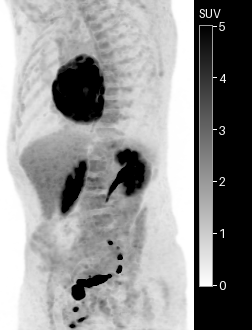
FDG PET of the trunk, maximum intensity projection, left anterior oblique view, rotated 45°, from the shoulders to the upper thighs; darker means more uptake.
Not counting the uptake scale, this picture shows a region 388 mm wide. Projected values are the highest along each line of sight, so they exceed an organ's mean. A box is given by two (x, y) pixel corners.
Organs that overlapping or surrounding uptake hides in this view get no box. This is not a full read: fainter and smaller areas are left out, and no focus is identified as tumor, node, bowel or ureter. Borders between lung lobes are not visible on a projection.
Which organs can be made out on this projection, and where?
From top to bottom:
Liver: (16, 132)-(98, 226); projected value about SUV 2.4
Spleen: (109, 137)-(155, 174); projected value about SUV 3.3
Left kidney: (107, 155)-(151, 211); peak over SUV 5, where the scale ends
Right kidney: (54, 163)-(91, 219); peak over SUV 5, where the scale ends
Urinary bladder: (72, 271)-(113, 291); peak over SUV 5, where the scale ends
Increased uptake in the chest covers (50, 53)-(106, 125) (peak over SUV 5, where the scale ends). Focal uptake in the region below the hip bones, near the midline, at (68, 324)-(76, 327): peak over SUV 5, where the scale ends.
Further increased uptake at (71, 283)-(86, 300), (115, 264)-(122, 274) and (116, 253)-(123, 259) (highest among them: peak over SUV 5, where the scale ends) lies outside the named organs, though on this projection it may overlap them.